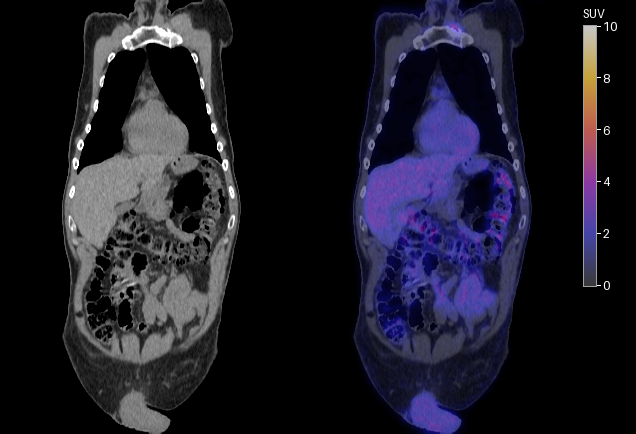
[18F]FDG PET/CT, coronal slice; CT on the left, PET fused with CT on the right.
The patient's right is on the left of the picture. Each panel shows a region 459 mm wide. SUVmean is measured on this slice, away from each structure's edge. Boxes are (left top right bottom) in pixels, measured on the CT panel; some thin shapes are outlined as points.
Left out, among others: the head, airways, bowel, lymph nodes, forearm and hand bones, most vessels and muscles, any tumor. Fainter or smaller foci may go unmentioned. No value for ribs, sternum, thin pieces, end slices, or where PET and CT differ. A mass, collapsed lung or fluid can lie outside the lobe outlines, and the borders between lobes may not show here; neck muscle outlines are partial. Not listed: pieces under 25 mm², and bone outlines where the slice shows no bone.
The plane lies in the front part of the trunk.
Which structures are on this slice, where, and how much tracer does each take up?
| Structure | Location | Uptake |
|---|---|---|
| gallbladder | (115 202 132 215) | SUVmean 1.7 |
| liver | (74 155 173 249) | SUVmean 2.4 |
| left lower lobe | (194 139 220 161) | - |
| right lower lobe | (77 151 113 171) | - |
| right middle lobe | (82 100 129 152) | SUVmean 0.3 |
| left upper lobe | (147 44 213 150) | SUVmean 0.3 |
| right upper lobe | (99 49 144 104) | SUVmean 0.3 |
| pancreas | (147 202 169 219) | SUVmean 1.4 |
| stomach | (169 155 196 175) and (146 176 169 203) | SUVmean 1.7 |
| myocardium | outline 165,114 178,116 188,128 188,143 179,154 165,152 155,140 155,125 158,119 | SUVmean 2.0 |
| left ventricle | (161 119 184 148) | SUVmean 2.3 |
| right ventricle | (127 100 167 154) | SUVmean 2.0 |
| sternum | (130 26 169 48) | - |
| right ribs | (108 53 114 62) and (100 77 103 87) and (94 100 97 111) and (85 125 89 133) and (77 141 82 150) and (73 158 78 169) and (69 186 73 198) and (68 216 74 229) | - |
| left ribs | (191 54 196 62) and (199 79 203 89) and (206 104 209 113) and (211 125 215 133) and (216 142 221 152) and (222 160 226 169) and (229 186 232 198) and (228 216 234 227) | - |
A focus of increased uptake lies in the lower neck or upper chest, left of the midline, next to the sternum, at (160 25 163 27); peak SUV 3.5 in this picture.